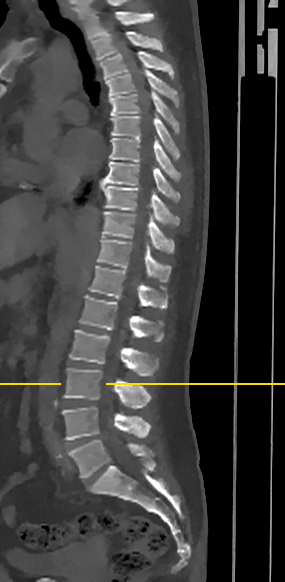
The yellow line on this side view shows where the following axial slice lies.
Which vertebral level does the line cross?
The line runs through the body of L3.
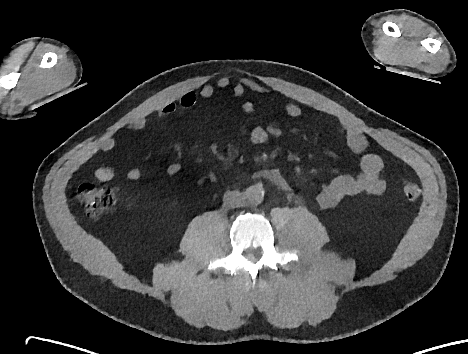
Transverse CT slice, soft-tissue window.
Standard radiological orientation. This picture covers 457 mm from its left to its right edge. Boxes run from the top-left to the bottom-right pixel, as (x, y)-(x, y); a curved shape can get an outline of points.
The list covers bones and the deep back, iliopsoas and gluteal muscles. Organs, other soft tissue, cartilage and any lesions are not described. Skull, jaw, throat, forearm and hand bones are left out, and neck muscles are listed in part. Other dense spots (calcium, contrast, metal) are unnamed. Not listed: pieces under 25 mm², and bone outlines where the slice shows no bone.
[{"structure": "L3 vertebra", "location": "outline (247, 214) (263, 217) (269, 223) (276, 252) (295, 255) (284, 264) (276, 262) (274, 267) (261, 265) (254, 281) (250, 272) (241, 265) (209, 268) (210, 262) (226, 259) (232, 253) (230, 229) (238, 217)"}, {"structure": "left deep back muscles", "location": "(260, 263)-(331, 325)"}, {"structure": "right deep back muscles", "location": "(175, 272)-(250, 326)"}, {"structure": "left psoas", "location": "(272, 207)-(323, 249)"}, {"structure": "right psoas", "location": "(181, 212)-(228, 259)"}]